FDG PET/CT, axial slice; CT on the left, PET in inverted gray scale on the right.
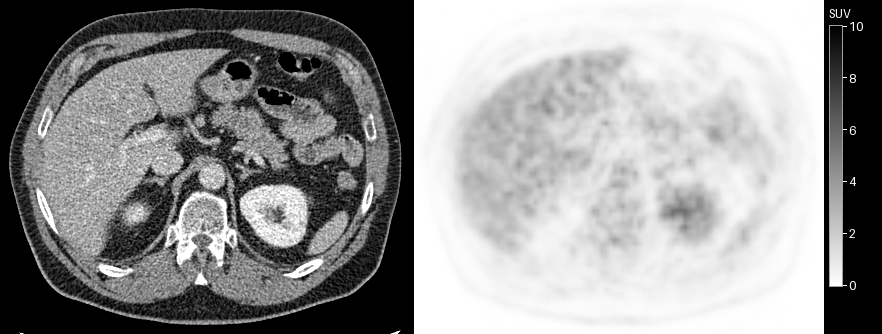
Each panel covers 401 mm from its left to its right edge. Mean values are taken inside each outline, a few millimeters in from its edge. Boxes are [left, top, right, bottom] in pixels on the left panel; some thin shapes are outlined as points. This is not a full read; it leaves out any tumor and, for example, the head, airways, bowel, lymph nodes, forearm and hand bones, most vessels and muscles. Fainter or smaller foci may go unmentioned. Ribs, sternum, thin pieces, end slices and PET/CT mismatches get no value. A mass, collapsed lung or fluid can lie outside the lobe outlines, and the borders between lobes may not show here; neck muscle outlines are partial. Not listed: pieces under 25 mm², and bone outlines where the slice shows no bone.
The slice passes through the abdomen.
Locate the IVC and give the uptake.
At [151, 150, 183, 174]; mean SUV 2.5, similar to the liver.
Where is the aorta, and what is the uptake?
At [199, 163, 224, 188]; mean SUV 2.3, similar to the liver.
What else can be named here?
Right kidney: [122, 201, 149, 225]
Spleen: [308, 212, 347, 254]; mean SUV 1.8, below the liver
Liver: [40, 49, 227, 254]; mean SUV 2.6
Pancreas: [210, 103, 287, 168]; mean SUV 1.9, below the liver
Right adrenal: [144, 177, 167, 186]
Left paraspinal muscles: [210, 258, 284, 300]; mean SUV 0.6
Left kidney: [241, 184, 307, 246]; mean SUV 3.1, above the liver
Right ribs: [39, 108, 50, 134] and [37, 189, 56, 233] and [166, 227, 177, 244] and [97, 264, 130, 274]
Stomach with its contents: [199, 58, 256, 100]; mean SUV 1.2, below the liver
Right paraspinal muscles: [110, 255, 193, 299]; mean SUV 0.6
Vertebrae (parts of two levels): [177, 192, 227, 265] and [196, 275, 205, 283]; mean SUV 2.0
Left ribs: [365, 114, 375, 139] and [364, 183, 372, 209] and [227, 230, 235, 245] and [287, 260, 323, 277]
Left adrenal: [236, 163, 260, 179]
Portal or splenic vein: [120, 127, 172, 151] and [245, 147, 264, 165]; mean SUV 2.0, below the liver
On PET there is increased uptake at [250, 198, 288, 221] and [267, 224, 274, 229], in or next to the left kidney (highest among them: SUV up to 5.7 here).